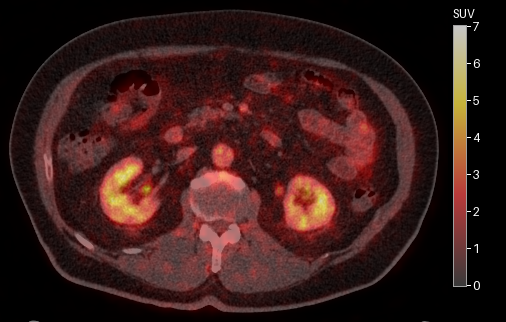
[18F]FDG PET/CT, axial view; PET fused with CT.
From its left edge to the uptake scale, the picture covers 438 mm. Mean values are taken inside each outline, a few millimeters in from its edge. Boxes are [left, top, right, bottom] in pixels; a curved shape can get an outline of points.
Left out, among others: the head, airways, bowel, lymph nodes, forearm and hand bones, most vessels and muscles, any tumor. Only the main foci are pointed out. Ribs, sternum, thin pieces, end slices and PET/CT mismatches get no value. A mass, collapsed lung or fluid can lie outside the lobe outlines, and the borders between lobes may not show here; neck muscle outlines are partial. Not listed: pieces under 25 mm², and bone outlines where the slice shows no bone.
Abdomen.
[{"structure": "left kidney", "location": "[283, 175, 334, 230]", "uptake": "SUVmean 3.7"}, {"structure": "right kidney", "location": "[100, 157, 159, 224]", "uptake": "SUVmean 3.8"}, {"structure": "pancreas", "location": "[188, 106, 217, 125]", "uptake": "SUVmean 1.2"}, {"structure": "aorta", "location": "[211, 145, 233, 167]", "uptake": "SUVmean 2.7"}, {"structure": "inferior vena cava", "location": "[177, 148, 193, 159]"}, {"structure": "left deep back muscles", "location": "[225, 240, 302, 290]", "uptake": "SUVmean 0.8"}, {"structure": "right deep back muscles", "location": "[123, 238, 208, 287]", "uptake": "SUVmean 0.8"}, {"structure": "left psoas", "location": "[249, 194, 257, 225]"}, {"structure": "right psoas", "location": "[181, 201, 190, 224]"}, {"structure": "vertebrae (parts of two levels)", "location": "[191, 172, 244, 190] and [200, 225, 207, 239] and [229, 225, 239, 240] and outline 206,229 214,232 218,238 228,231 233,231 236,235 234,242 228,240 220,249 219,270 216,271 212,270 212,243 208,239 203,240"}, {"structure": "right ribs", "location": "[44, 154, 51, 177] and [75, 234, 91, 247] and [123, 249, 139, 253]"}]
On PET there is increased uptake at [318, 195, 325, 210], in or next to the left kidney (peak SUV 6.2 in this picture). On PET there is increased uptake at [110, 196, 120, 203] and [116, 167, 133, 183], in or next to the right kidney (brightest of these: peak SUV 5.7 in this picture).